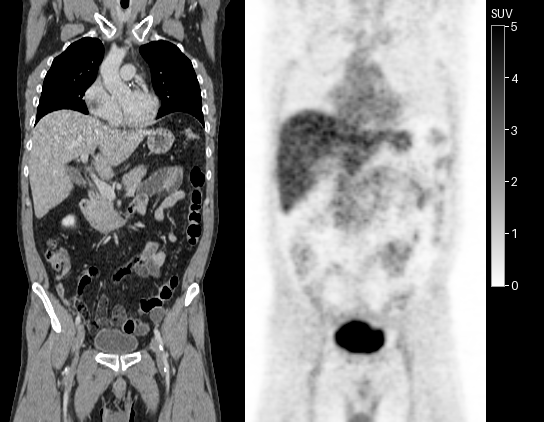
PET/CT with FDG, coronal reformat; left: CT; right: PET, darker meaning more uptake.
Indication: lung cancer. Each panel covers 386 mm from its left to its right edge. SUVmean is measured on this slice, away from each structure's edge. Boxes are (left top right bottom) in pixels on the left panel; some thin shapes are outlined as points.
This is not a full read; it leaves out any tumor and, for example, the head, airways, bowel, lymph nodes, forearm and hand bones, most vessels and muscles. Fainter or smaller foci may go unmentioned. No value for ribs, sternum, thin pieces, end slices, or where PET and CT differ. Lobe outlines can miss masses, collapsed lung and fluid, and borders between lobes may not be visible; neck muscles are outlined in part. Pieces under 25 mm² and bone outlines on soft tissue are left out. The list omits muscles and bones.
The plane lies in the middle of the trunk.
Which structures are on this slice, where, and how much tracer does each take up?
On this slice:
Bladder: (95 328 136 353); peak above the display maximum of SUV 5
Gallbladder: (68 169 79 181)
Right kidney: (61 214 74 226)
Liver: (29 111 149 217); mean SUV 3.3
Lower lobe of the left lung: (179 107 203 125)
Lower lobe of the right lung: (35 109 57 123)
Middle lobe of the right lung: (37 83 90 113); mean SUV 0.6, well below the liver
Upper lobe of the left lung: (140 39 201 117); mean SUV 0.6, well below the liver
Upper lobe of the right lung: (43 38 102 85); mean SUV 0.6, well below the liver
Pancreas: (93 193 114 222) and (122 165 146 188); mean SUV 2.1, below the liver
Stomach with its contents: (146 128 173 153); mean SUV 2.4, below the liver
Left lobe of the thyroid: (123 8 130 20)
Right lobe of the thyroid: (116 6 122 22)
Heart muscle: outline 136,90 147,90 158,99 156,117 146,127 129,127 124,125 120,117 119,101 131,120 141,122 148,117 151,110 151,101 142,93 136,93; mean SUV 1.7, below the liver
Right atrium: (84 79 117 119); mean SUV 2.1, below the liver
Left ventricle: (119 92 150 121); mean SUV 2.3, below the liver
Right ventricle: (108 109 120 125)
Aorta: (100 49 127 97); mean SUV 2.1, below the liver
Left external iliac or femoral artery: (153 328 163 352)
Right external iliac artery: (75 313 80 325)
Left external iliac or femoral vein: (151 338 161 361)
Right external iliac or femoral vein: (76 324 83 348); mean SUV 1.4, below the liver
Right femoral vein: (74 353 76 361)
Portal or splenic vein: outline 87,167 99,180 102,180 114,191 114,198 110,200 105,194 99,192 89,175 and (80 154 87 164) and (126 188 134 194); mean SUV 2.0, below the liver
Pulmonary artery: (119 64 134 80); mean SUV 2.2, below the liver